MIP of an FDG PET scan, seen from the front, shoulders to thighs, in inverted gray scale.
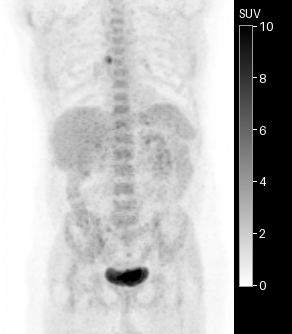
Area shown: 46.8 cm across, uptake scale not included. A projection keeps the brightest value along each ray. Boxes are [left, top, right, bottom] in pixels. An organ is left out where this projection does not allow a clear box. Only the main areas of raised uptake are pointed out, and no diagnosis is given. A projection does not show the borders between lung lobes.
The spleen is at [141, 102, 196, 148], projected value about SUV 2.4. Liver, [51, 106, 146, 174], projected value about SUV 2.6. The left kidney is at [139, 129, 178, 186], peak SUV 4.7 in this picture. The right kidney is at [66, 134, 105, 186], peak SUV 4.4 in this picture. Urinary bladder [103, 264, 149, 289]: peak above SUV 10, the top of the scale.
There is a focus of increased uptake in the chest, right of the midline (peak SUV 6.7 in this picture), at [103, 54, 112, 64].